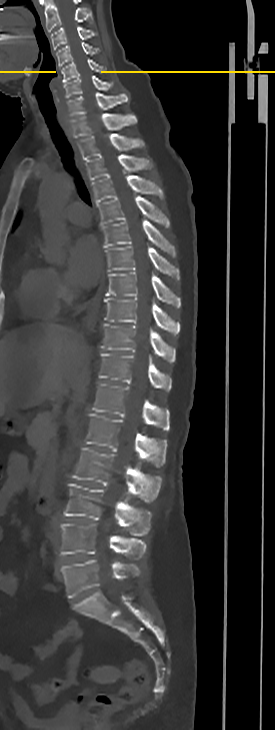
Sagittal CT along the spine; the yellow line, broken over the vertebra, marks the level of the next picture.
The line runs through the body of C5.
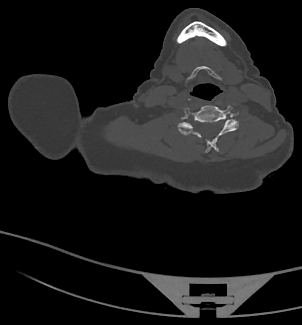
Transverse CT slice, bone window.
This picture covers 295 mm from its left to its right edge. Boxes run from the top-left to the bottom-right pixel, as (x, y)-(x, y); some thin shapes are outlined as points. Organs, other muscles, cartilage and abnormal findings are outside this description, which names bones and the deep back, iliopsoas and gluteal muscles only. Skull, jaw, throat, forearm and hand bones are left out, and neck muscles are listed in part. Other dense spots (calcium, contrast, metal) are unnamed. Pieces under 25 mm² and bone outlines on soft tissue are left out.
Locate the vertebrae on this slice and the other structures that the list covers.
| Structure | Location |
|---|---|
| C5 | (181, 106)-(239, 122) and (220, 120)-(239, 134) and (206, 138)-(219, 153) |
| part of C6 | (178, 121)-(192, 130) |
| left paraspinal muscles (part) | (220, 137)-(235, 153) |
| right paraspinal muscles (part) | (183, 144)-(194, 151) |